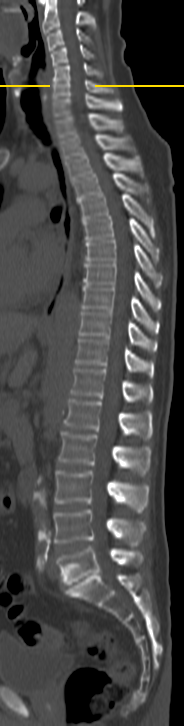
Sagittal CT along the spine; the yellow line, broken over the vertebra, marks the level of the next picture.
The line crosses the C6 vertebral body.
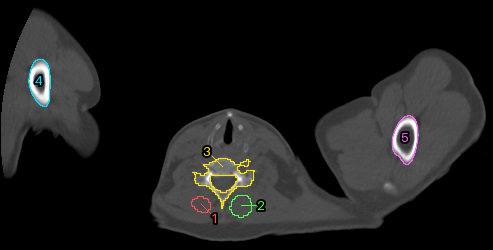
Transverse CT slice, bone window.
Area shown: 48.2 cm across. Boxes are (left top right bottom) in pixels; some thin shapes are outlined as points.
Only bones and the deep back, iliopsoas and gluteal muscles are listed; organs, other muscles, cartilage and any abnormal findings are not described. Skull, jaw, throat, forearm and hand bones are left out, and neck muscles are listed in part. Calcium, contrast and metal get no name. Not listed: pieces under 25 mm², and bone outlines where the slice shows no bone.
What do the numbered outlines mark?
1: right deep back muscles (part)
2: left deep back muscles (part)
3: C6 vertebra
4: right humerus
5: left humerus
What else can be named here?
Left scapula: (384 184 394 191)